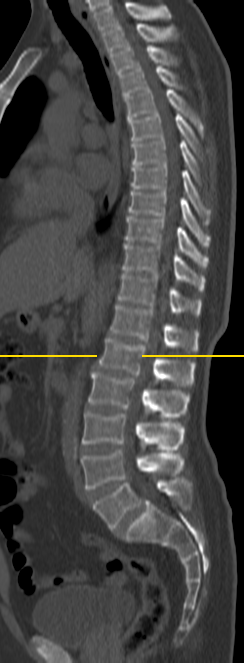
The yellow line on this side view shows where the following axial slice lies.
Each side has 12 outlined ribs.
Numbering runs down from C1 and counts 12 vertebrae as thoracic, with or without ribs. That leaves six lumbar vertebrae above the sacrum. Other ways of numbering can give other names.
Level: L2.
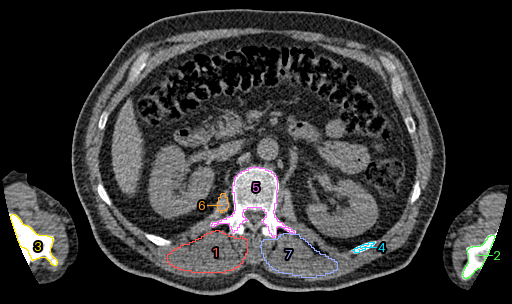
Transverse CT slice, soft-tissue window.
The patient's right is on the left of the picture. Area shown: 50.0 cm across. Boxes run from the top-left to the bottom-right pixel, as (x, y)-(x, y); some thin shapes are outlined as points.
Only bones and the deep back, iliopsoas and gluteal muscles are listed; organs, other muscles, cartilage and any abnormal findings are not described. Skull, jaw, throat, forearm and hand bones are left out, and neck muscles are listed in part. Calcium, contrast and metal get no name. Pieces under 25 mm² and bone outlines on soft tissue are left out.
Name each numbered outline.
1: right deep back muscles
2: left humerus
3: right humerus
4: left 12th rib
5: L2 vertebra
6: right psoas
7: left deep back muscles
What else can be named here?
Left 10th rib: (405, 117)-(414, 130)
Left 11th rib: (412, 182)-(419, 200)
Right 10th rib: (100, 111)-(106, 127)
Right 11th rib: (98, 185)-(110, 203)
Right 12th rib: (146, 234)-(168, 244)
Left psoas: (283, 191)-(293, 216)